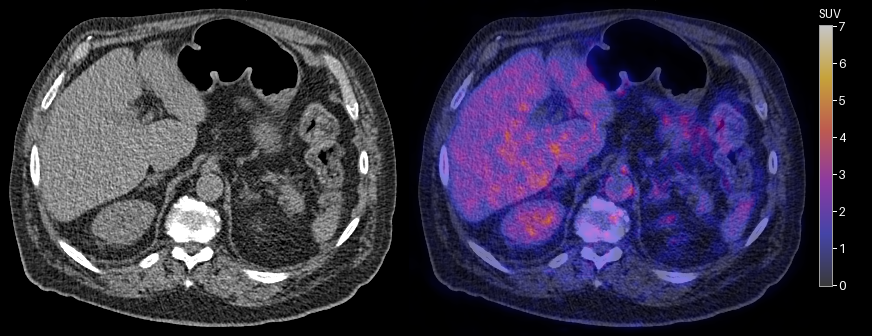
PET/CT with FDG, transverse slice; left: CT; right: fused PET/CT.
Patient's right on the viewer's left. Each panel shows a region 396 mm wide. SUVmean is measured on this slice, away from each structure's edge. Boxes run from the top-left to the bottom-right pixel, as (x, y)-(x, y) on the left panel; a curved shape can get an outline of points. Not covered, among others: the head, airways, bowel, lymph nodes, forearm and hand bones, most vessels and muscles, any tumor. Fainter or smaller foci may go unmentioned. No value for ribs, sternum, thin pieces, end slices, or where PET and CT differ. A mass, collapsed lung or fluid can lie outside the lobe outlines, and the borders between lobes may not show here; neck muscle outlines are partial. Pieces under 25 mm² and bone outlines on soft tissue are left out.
Abdominal level.
Anatomy and uptake:
- Left adrenal gland: (241, 178)-(260, 199)
- Right adrenal gland: (141, 173)-(164, 188)
- Left kidney: (253, 218)-(261, 229)
- Right kidney: (91, 200)-(155, 243); SUVmean 2.6
- Liver: (41, 41)-(206, 220); SUVmean 2.3
- Pancreas: (281, 184)-(303, 212); SUVmean 1.5
- Spleen: (313, 209)-(338, 242); SUVmean 1.7
- Stomach: (175, 18)-(301, 108) and (253, 118)-(280, 152); SUVmean 0.3
- Aorta: (196, 173)-(223, 200); SUVmean 1.6
- Inferior vena cava: (150, 150)-(180, 169); SUVmean 2.4
- Portal and splenic vein: (142, 112)-(152, 123)
- Left deep back muscles: (195, 261)-(260, 300); SUVmean 0.8
- Right deep back muscles: (116, 261)-(183, 292); SUVmean 0.9
- Vertebrae (parts of two levels): (184, 201)-(211, 214) and (170, 226)-(212, 242) and (173, 247)-(181, 252) and (202, 247)-(212, 252) and (173, 252)-(210, 268)
- Right ribs: (42, 80)-(59, 108) and (31, 144)-(38, 183) and (59, 240)-(98, 271) and (139, 253)-(157, 266)
- Left ribs: (349, 109)-(357, 117) and (361, 150)-(367, 172) and (338, 216)-(358, 245) and (248, 272)-(287, 282)